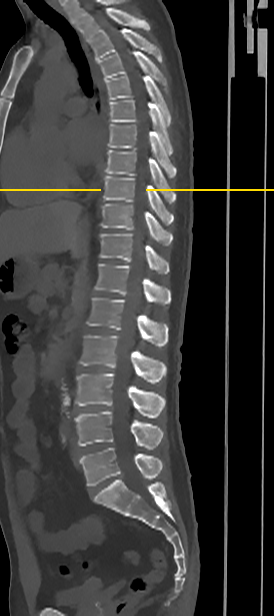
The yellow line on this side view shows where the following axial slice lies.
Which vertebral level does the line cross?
The slice is at T9.
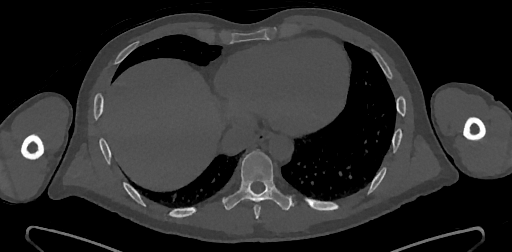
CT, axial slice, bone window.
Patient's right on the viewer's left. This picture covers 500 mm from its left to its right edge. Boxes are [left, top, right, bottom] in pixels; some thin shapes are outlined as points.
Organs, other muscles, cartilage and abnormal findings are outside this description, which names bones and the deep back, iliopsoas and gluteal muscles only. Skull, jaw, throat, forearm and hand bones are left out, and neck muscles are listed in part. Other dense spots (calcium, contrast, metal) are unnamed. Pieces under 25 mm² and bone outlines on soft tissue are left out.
| Structure | Location |
|---|---|
| part of T8 | [253, 205, 260, 218] |
| T9 vertebra | [224, 151, 291, 210] |
| left 5th rib | [371, 49, 391, 77] |
| left 6th rib | [397, 95, 405, 116] |
| left 7th rib | [392, 128, 402, 153] |
| left 8th rib | [368, 168, 385, 194] |
| left 9th rib | [304, 198, 340, 210] |
| right 5th rib | [115, 41, 139, 63] |
| right 6th rib | [94, 92, 102, 119] |
| right 7th rib | [100, 138, 110, 163] |
| right 8th rib | [123, 181, 145, 205] |
| right 9th rib | [169, 208, 196, 217] |
| sternum | [229, 29, 270, 42] |
| left humerus | [464, 117, 486, 141] |
| right humerus | [20, 134, 43, 159] |
| left deep back muscles | [261, 203, 316, 228] |
| right deep back muscles | [200, 203, 253, 230] |